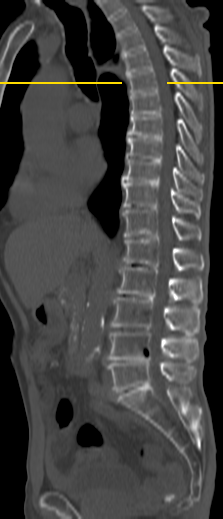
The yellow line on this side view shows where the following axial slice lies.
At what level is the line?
The line crosses the T6 vertebral body.
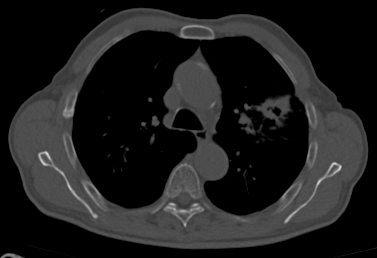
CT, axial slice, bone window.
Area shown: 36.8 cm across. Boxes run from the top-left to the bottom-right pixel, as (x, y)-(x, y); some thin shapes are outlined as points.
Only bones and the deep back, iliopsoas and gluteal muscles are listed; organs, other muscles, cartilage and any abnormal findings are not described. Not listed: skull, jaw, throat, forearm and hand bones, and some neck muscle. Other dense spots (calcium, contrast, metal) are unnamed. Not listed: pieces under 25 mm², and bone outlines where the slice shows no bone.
Anatomy:
- T6 vertebra: (168, 164)-(199, 198) and outline (166, 205) (184, 208) (185, 210) (202, 207) (204, 211) (192, 214) (185, 222) (185, 226) (176, 215) (163, 209)
- Left 3rd rib: (274, 55)-(296, 83)
- Left 4th rib: (306, 104)-(316, 127)
- Left 5th rib: (306, 142)-(316, 167)
- Left 6th rib: (275, 184)-(301, 212)
- Right 3rd rib: (88, 38)-(121, 70)
- Right 4th rib: (63, 91)-(76, 117)
- Right 5th rib: (63, 133)-(76, 167)
- Right 6th rib: (83, 181)-(108, 211)
- Right 7th rib: (149, 193)-(167, 212)
- Sternum: (180, 24)-(213, 38)
- Left scapula: outline (332, 162) (338, 163) (341, 166) (340, 170) (325, 178) (318, 185) (311, 199) (285, 222) (286, 218) (309, 198) (317, 181)
- Right scapula: outline (42, 151) (48, 152) (71, 187) (87, 203) (96, 217) (72, 194) (64, 178) (55, 169) (41, 163) (38, 153)
- Left deep back muscles: (189, 215)-(219, 232)
- Right deep back muscles: (152, 215)-(181, 232)